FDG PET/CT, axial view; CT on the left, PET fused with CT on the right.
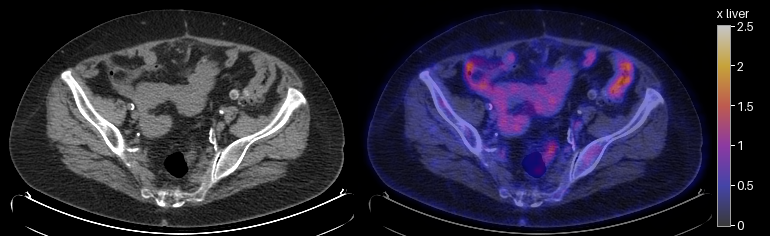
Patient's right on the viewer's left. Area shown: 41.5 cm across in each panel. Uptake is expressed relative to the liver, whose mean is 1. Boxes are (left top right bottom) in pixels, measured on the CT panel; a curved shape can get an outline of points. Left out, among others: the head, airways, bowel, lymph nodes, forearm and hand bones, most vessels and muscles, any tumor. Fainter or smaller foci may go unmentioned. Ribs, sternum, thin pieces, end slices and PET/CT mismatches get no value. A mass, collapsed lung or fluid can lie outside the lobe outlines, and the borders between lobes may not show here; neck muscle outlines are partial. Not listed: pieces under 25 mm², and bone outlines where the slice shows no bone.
Pelvis.
[{"structure": "left external iliac artery", "location": "(219 108 224 113)"}, {"structure": "right external iliac artery", "location": "(127 103 134 110)"}, {"structure": "left external iliac vein", "location": "(215 122 224 131)"}, {"structure": "right external iliac vein", "location": "(131 111 139 120)"}, {"structure": "left gluteus maximus", "location": "outline 270,162 282,165 283,173 279,177 218,199 208,198 211,192 228,185 246,171", "uptake": "about 0.2 x liver"}, {"structure": "right gluteus maximus", "location": "(60 146 139 197)", "uptake": "about 0.3 x liver"}, {"structure": "left gluteus medius", "location": "(243 112 307 165)", "uptake": "about 0.2 x liver"}, {"structure": "right gluteus medius", "location": "outline 53,94 58,96 70,117 107,149 106,153 84,144 63,143 51,135 48,125 48,99", "uptake": "about 0.3 x liver"}, {"structure": "left gluteus minimus", "location": "(259 130 278 142)"}, {"structure": "right gluteus minimus", "location": "outline 61,86 68,90 76,107 99,136 73,116 60,94"}, {"structure": "left iliopsoas muscle", "location": "(223 101 283 137)", "uptake": "about 0.3 x liver"}, {"structure": "right iliopsoas muscle", "location": "(83 87 124 123)", "uptake": "about 0.3 x liver"}, {"structure": "left iliac bone", "location": "outline 289,89 298,91 305,101 291,112 278,129 253,141 231,172 214,181 221,152 236,140 268,126 279,114", "uptake": "about 0.6 x liver"}, {"structure": "right iliac bone", "location": "outline 65,71 70,72 92,107 118,130 125,147 122,158 109,147 99,130 79,110 70,87 61,77", "uptake": "about 0.6 x liver"}, {"structure": "sacrum", "location": "outline 216,153 218,156 214,165 213,181 201,200 186,200 179,206 160,205 153,196 144,197 141,194 144,188 154,192 168,190 195,193 205,182 206,173", "uptake": "about 0.4 x liver"}]